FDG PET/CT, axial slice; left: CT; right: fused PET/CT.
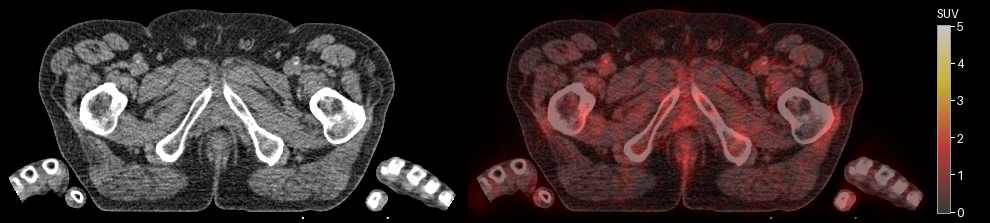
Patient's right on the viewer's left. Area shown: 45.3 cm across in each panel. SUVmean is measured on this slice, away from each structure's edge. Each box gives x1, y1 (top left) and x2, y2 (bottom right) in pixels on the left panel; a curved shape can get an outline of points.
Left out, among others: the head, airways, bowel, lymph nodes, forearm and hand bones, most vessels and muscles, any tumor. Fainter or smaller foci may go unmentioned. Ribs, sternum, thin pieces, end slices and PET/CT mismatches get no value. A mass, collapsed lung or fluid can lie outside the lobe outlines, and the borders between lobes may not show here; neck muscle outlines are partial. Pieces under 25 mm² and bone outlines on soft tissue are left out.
The slice passes through the pelvis.
Left gluteus maximus x1=252 y1=148 x2=354 y2=198: SUVmean 0.5. The right gluteus maximus is at x1=85 y1=139 x2=184 y2=198, SUVmean 0.4. Left iliopsoas, x1=302 y1=71 x2=326 y2=90, SUVmean 0.8. The right iliopsoas is at x1=110 y1=74 x2=131 y2=87. Left inferior pubic (ischiopubic) ramus and ischium, outline 224,82 248,109 255,124 283,143 274,164 259,158 249,132 225,98, SUVmean 0.9. Right ischium and pubic bone, outline 207,88 211,89 211,95 189,126 181,152 174,161 164,161 156,152 156,145 181,125 193,102, SUVmean 0.9. Left femur, x1=309 y1=87 x2=364 y2=143, SUVmean 0.5. The right femur is at x1=79 y1=82 x2=127 y2=135, SUVmean 0.8.